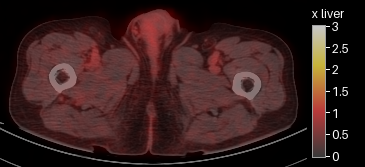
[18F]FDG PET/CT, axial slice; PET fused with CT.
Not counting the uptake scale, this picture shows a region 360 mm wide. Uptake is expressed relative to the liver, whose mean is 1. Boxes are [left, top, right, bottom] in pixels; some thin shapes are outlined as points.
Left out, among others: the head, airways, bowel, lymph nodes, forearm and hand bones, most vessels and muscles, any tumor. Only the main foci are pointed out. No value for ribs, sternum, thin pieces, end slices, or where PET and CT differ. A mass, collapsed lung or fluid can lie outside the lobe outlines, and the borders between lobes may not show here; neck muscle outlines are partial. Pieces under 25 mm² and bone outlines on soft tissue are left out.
Upper thighs.
Left gluteus maximus, [188, 108, 254, 141], about 0.3 x liver. The right gluteus maximus is at [44, 106, 109, 136], about 0.3 x liver. Left femur, [232, 71, 260, 99], about 0.2 x liver. Right femur, [49, 63, 76, 92], about 0.3 x liver.